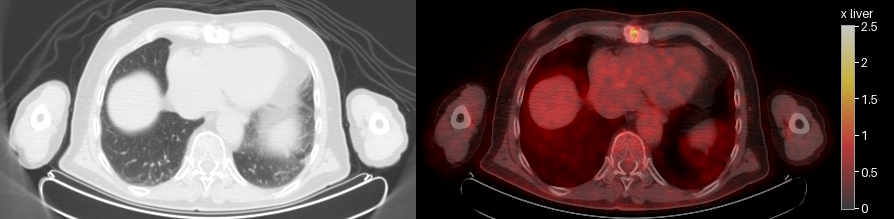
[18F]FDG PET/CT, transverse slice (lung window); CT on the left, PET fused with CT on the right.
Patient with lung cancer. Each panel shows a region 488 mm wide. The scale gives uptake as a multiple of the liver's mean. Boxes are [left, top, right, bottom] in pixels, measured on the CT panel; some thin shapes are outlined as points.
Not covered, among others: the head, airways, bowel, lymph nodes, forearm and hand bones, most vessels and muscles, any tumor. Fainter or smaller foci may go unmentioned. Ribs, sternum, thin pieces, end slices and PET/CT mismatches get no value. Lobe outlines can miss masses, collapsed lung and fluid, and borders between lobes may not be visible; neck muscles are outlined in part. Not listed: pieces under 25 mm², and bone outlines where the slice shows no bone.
Level of the lung bases and upper abdomen.
Outlined structures:
- Liver: [111, 78, 156, 125]; mean uptake on this slice 0.8 times the whole liver's mean
- Left lower lobe: [232, 104, 315, 188]; mean uptake 0.3 times the liver's
- Right lower lobe: [100, 94, 203, 186]; mean uptake 0.5 times the liver's
- Right middle lobe: [104, 37, 171, 94]; mean uptake 0.3 times the liver's
- Left upper lobe: [295, 76, 313, 107]
- Spleen: [275, 126, 289, 141]
- Myocardium: [223, 48, 287, 107]; mean uptake 0.6 times the liver's
- Right atrium: [167, 54, 214, 111]; mean uptake 0.7 times the liver's
- Left ventricle: [243, 54, 281, 91]; mean uptake 0.5 times the liver's
- Right ventricle: [192, 46, 263, 90]; mean uptake 0.6 times the liver's
- Aorta: [217, 114, 242, 144]; mean uptake 0.7 times the liver's
- Inferior vena cava: [175, 103, 202, 118]
- Left deep back muscles: [211, 182, 258, 200]; mean uptake 0.3 times the liver's
- Right deep back muscles: [159, 180, 201, 198]; mean uptake 0.4 times the liver's
- Left humerus: [369, 112, 388, 133]; mean uptake 0.2 times the liver's
- Right humerus: [31, 105, 50, 128]; mean uptake 0.2 times the liver's
- Sternum: [204, 27, 227, 42]
- Vertebrae (parts of two levels): [184, 132, 230, 181] and [201, 177, 212, 189]; mean uptake 0.7 times the liver's
- Right ribs: [106, 54, 119, 74] and [97, 88, 103, 105] and [94, 119, 98, 138] and [99, 154, 109, 172] and [175, 158, 190, 179] and [131, 187, 149, 195]
- Left ribs: [285, 42, 294, 51] and [308, 60, 317, 80] and [314, 91, 319, 107] and [315, 119, 320, 133] and [311, 146, 317, 162] and [226, 159, 247, 185] and [274, 181, 298, 196]